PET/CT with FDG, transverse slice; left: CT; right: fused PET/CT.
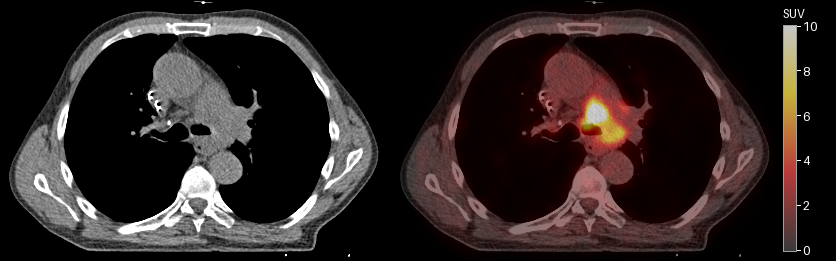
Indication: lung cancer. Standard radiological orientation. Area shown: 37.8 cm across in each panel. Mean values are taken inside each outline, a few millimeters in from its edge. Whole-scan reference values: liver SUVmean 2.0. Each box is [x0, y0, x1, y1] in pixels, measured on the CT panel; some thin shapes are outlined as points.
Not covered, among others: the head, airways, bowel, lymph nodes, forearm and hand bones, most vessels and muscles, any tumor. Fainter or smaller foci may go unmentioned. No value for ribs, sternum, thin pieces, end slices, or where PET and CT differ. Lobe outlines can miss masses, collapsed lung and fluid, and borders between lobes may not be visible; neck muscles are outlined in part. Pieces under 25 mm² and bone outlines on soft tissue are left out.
Thoracic level.
| Structure | Location | Uptake |
|---|---|---|
| lower lobe of the left lung | [220, 142, 320, 221] | mean SUV 0.4, well below the liver |
| lower lobe of the right lung | [87, 142, 193, 221] | mean SUV 0.3, well below the liver |
| upper lobe of the left lung | [184, 35, 330, 166] | mean SUV 0.3, well below the liver |
| upper lobe of the right lung | [66, 35, 176, 197] | mean SUV 0.4, well below the liver |
| aorta | [155, 53, 200, 94] and [209, 150, 242, 184] | mean SUV 1.6, below the liver |
| pulmonary artery | outline 212,84 222,88 228,111 245,125 245,137 234,135 225,120 201,104 204,90 | - |
| left paraspinal muscles | [203, 221, 239, 237] | mean SUV 0.9 |
| right paraspinal muscles | [161, 218, 193, 237] | mean SUV 1.1 |
| left scapula | [327, 149, 361, 186] | - |
| right scapula | outline 38,174 45,178 51,193 74,212 78,221 74,219 64,204 35,186 34,180 | - |
| sternum | [171, 23, 210, 34] | - |
| vertebrae (parts of two levels) | [181, 167, 214, 192] and outline 207,193 211,193 214,206 233,219 231,226 220,223 216,218 204,212 209,201 205,197 195,195 206,195 and [181, 201, 191, 212] and [166, 216, 179, 224] and [194, 219, 203, 231] | - |
| right ribs | [101, 30, 131, 49] and [58, 105, 68, 140] and [61, 164, 71, 188] and outline 178,193 182,195 182,203 162,224 139,231 121,231 126,225 162,212 175,201 and [78, 198, 96, 218] | - |
| left ribs | [255, 27, 280, 40] and [314, 73, 328, 97] and [329, 122, 337, 140] and [321, 158, 333, 178] and [215, 193, 229, 211] and [280, 196, 316, 228] | - |
A focus of increased uptake lies in the chest, near the midline, next to the pulmonary artery, at [186, 96, 235, 147]; peak above the display maximum of SUV 10. Focal uptake in the chest, left of the midline, next to the pulmonary artery and the upper lobe of the left lung, at [231, 101, 237, 112]: SUV up to 4.0 here.